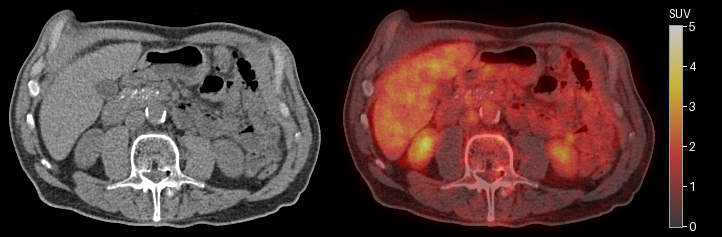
18F-FDG PET/CT, axial view; CT on the left, PET fused with CT on the right.
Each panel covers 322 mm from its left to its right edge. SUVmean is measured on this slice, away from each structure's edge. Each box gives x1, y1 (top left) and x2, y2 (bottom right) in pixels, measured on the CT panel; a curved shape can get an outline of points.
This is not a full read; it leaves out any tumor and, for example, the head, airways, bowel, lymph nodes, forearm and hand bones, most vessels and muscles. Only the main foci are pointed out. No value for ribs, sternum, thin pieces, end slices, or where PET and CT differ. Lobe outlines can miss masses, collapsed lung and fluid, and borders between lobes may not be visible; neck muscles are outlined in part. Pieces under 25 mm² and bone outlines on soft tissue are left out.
Abdominal level.
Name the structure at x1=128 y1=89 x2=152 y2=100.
Pancreas.
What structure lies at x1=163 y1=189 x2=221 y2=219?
Left deep back muscles, SUVmean 0.7.
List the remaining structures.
Right kidney: x1=76 y1=129 x2=99 y2=165; SUVmean 3.1, above the liver
Left psoas: x1=185 y1=135 x2=212 y2=177; SUVmean 0.8
Gallbladder: x1=96 y1=80 x2=118 y2=99; SUVmean 1.7, below the liver
Inferior vena cava: x1=127 y1=110 x2=144 y2=128; SUVmean 2.0, similar to the liver
Vertebra: outline 140,135 169,136 178,150 181,174 202,184 182,182 178,188 163,186 159,190 159,219 156,220 150,188 134,188 132,185 110,188 130,177 133,171 131,149; SUVmean 1.4
Right ribs: x1=30 y1=83 x2=38 y2=94 and x1=28 y1=115 x2=33 y2=125 and x1=42 y1=160 x2=49 y2=166
Stomach: x1=133 y1=46 x2=209 y2=83; SUVmean 1.3, below the liver
Aorta: x1=145 y1=103 x2=166 y2=123; SUVmean 1.8, below the liver
Left kidney: x1=216 y1=141 x2=242 y2=175; SUVmean 2.4, similar to the liver
Right deep back muscles: x1=86 y1=190 x2=152 y2=219; SUVmean 0.8
Right psoas: x1=102 y1=127 x2=127 y2=175; SUVmean 0.8
Liver: x1=40 y1=43 x2=141 y2=159; SUVmean 2.3